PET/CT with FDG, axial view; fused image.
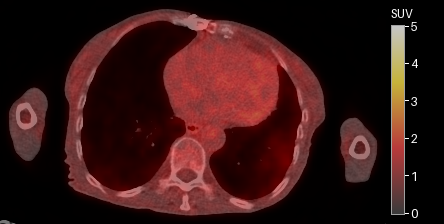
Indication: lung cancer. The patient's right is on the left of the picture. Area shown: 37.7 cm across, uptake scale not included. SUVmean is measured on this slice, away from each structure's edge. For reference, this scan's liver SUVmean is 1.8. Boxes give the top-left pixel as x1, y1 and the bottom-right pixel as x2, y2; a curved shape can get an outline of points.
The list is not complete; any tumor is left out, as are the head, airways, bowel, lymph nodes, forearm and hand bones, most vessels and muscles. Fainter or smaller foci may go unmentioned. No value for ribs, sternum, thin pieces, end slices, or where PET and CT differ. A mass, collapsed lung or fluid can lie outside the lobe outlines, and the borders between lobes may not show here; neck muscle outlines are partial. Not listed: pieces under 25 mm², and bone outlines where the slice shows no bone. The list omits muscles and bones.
Chest.
| Structure | Location | Uptake |
|---|---|---|
| left lower lobe | x1=209 y1=122 x2=295 y2=198 | SUVmean 0.7, well below the liver |
| right lower lobe | x1=82 y1=107 x2=184 y2=189 | SUVmean 0.5, well below the liver |
| right middle lobe | x1=83 y1=22 x2=195 y2=126 | SUVmean 0.3, well below the liver |
| left upper lobe | x1=263 y1=67 x2=301 y2=135 | SUVmean 0.7, well below the liver |
| myocardium | outline 257,56 267,59 275,67 278,98 267,117 255,124 240,126 229,118 250,118 269,100 269,71 262,64 254,63 220,78 212,87 209,79 234,62 | SUVmean 1.6, similar to the liver |
| left atrium | x1=183 y1=93 x2=228 y2=118 | SUVmean 1.4, below the liver |
| right atrium | x1=162 y1=50 x2=207 y2=107 | SUVmean 1.4, below the liver |
| left ventricle | x1=213 y1=64 x2=270 y2=118 | SUVmean 1.6, similar to the liver |
| right ventricle | x1=188 y1=39 x2=256 y2=80 | SUVmean 1.4, below the liver |
| aorta | x1=202 y1=125 x2=225 y2=150 | SUVmean 1.4, below the liver |